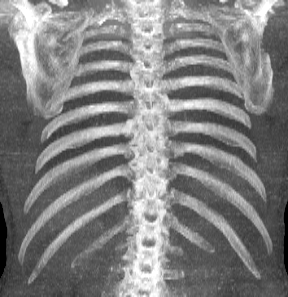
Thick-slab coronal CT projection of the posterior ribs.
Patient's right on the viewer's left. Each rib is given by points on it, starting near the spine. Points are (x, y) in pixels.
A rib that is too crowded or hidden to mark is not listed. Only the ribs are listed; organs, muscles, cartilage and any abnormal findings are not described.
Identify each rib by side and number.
Right 1st rib: (114, 7)
Right 2nd rib: (116, 19)
Right 3rd rib: (117, 29)
Right 4th rib: (118, 46) (97, 46)
Right 5th rib: (118, 65) (97, 65) (77, 72)
Right 6th rib: (119, 86) (98, 86) (77, 91)
Right 7th rib: (120, 107) (99, 109) (78, 114)
Right 8th rib: (120, 128) (99, 131) (78, 138)
Right 9th rib: (120, 148) (100, 153) (79, 162)
Right 10th rib: (121, 170) (100, 180) (80, 190)
Right 11th rib: (121, 196) (100, 209) (78, 222)
Right 12th rib: (120, 227) (98, 243) (75, 261)
Left 1st rib: (173, 7)
Left 2nd rib: (174, 16) (197, 14)
Left 3rd rib: (175, 28) (196, 26) (216, 33)
Left 4th rib: (176, 45) (197, 42) (218, 46)
Left 5th rib: (176, 63) (197, 59) (218, 63)
Left 6th rib: (177, 83) (198, 80) (218, 83)
Left 7th rib: (178, 105) (199, 103) (220, 107)
Left 8th rib: (178, 126) (199, 126) (220, 132)
Left 9th rib: (179, 148) (200, 150) (221, 158)
Left 10th rib: (179, 168) (200, 176) (221, 188)
Left 11th rib: (179, 197) (200, 207) (220, 222)
Left 12th rib: (178, 226) (198, 240)